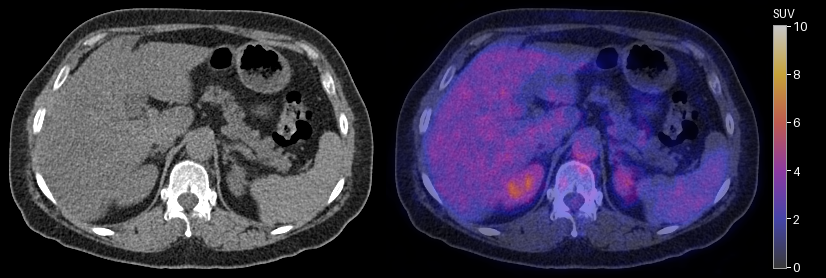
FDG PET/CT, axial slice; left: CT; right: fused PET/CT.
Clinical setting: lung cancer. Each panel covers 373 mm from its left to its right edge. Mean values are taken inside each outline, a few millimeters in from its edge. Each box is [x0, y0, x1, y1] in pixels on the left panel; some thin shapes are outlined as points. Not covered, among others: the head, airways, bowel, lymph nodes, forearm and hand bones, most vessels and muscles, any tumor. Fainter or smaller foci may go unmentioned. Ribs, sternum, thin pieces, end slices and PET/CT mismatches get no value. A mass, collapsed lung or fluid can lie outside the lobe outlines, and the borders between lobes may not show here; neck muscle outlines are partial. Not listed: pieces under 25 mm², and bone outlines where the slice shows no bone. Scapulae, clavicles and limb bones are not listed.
The slice passes through the abdomen.
| Structure | Location | Uptake |
|---|---|---|
| left adrenal | [222, 143, 232, 163] | - |
| right adrenal | [150, 146, 167, 155] | - |
| left kidney | [227, 166, 246, 195] | - |
| right kidney | [115, 164, 158, 206] | mean SUV 4.7, above the liver |
| liver | [39, 36, 212, 220] | mean SUV 3.0 |
| pancreas | outline 208,84 232,93 244,112 243,122 257,130 261,140 269,138 274,148 286,155 289,161 286,171 267,165 256,157 251,146 228,137 225,129 228,123 221,104 202,99 | mean SUV 1.6, below the liver |
| spleen | [250, 132, 341, 223] | mean SUV 2.4, below the liver |
| stomach with its contents | [208, 43, 289, 92] and [256, 106, 267, 114] | mean SUV 0.6, well below the liver |
| aorta | [185, 133, 212, 159] | mean SUV 3.0, similar to the liver |
| IVC | [153, 129, 178, 146] | mean SUV 2.6, similar to the liver |
| portal or splenic vein | [133, 109, 157, 123] and [235, 143, 252, 157] | - |
| left paraspinal muscles | [195, 215, 261, 248] | mean SUV 0.8 |
| right paraspinal muscles | [121, 213, 181, 248] | mean SUV 0.9 |
| vertebrae (parts of two levels) | [164, 161, 211, 219] and [173, 212, 184, 219] and [185, 227, 189, 236] | mean SUV 2.5 |
| right ribs | [55, 66, 69, 88] and [35, 109, 44, 131] and [36, 173, 54, 202] and [162, 190, 166, 198] and [93, 227, 112, 234] | - |
| left ribs | [324, 76, 334, 91] and [339, 113, 346, 132] and [329, 178, 343, 202] and [209, 192, 215, 204] and [272, 226, 292, 232] | - |
Increased uptake in or close to the right kidney lies at [121, 173, 147, 198]; SUV up to 6.2 here.